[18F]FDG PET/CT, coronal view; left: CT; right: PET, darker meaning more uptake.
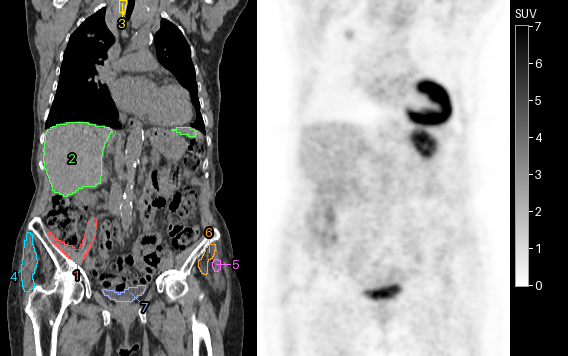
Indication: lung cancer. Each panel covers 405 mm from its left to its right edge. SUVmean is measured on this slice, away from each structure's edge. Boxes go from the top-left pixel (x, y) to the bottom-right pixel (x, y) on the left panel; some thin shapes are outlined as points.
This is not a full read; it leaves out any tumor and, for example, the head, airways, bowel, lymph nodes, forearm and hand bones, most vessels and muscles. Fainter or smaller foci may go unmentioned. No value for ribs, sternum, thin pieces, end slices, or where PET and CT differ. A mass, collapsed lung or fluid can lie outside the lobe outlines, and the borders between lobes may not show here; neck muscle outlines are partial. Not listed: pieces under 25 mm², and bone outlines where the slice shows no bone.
The plane lies in the middle of the trunk.
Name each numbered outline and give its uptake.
1: right iliopsoas, SUVmean 1.3
2: liver, SUVmean 1.8
3: right thyroid lobe
4: right gluteus medius, SUVmean 0.9
5: left gluteus medius
6: left gluteus minimus, SUVmean 0.6
7: urinary bladder, peak above SUV 7, the top of the scale
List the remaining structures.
Right adrenal gland: (104, 146) to (109, 155)
Right kidney: (73, 187) to (93, 203); SUVmean 2.1, above the liver
Left lower lobe: (191, 124) to (204, 132)
Right lower lobe: (45, 96) to (120, 126); SUVmean 0.3, well below the liver
Right middle lobe: (55, 71) to (107, 100); SUVmean 0.4, well below the liver
Left upper lobe: outline (162, 19) (171, 22) (178, 28) (189, 47) (190, 61) (192, 62) (196, 84) (196, 96) (199, 103) (198, 110) (203, 125) (194, 123) (196, 111) (190, 90) (177, 80) (173, 73) (160, 63) (157, 57) (155, 36) (160, 29) (160, 21); SUVmean 0.4, well below the liver
Right upper lobe: (60, 7) to (114, 74); SUVmean 0.4, well below the liver
Pancreas: (150, 150) to (159, 166); SUVmean 1.5, below the liver
Stomach: (148, 129) to (187, 160); SUVmean 4.9, well above the liver
Left thyroid lobe: (132, 0) to (139, 16)
Myocardium: outline (163, 82) (175, 82) (188, 92) (190, 104) (192, 105) (192, 117) (186, 123) (182, 125) (159, 125) (148, 119) (148, 114) (150, 114) (166, 122) (178, 122) (183, 120) (188, 113) (184, 97) (179, 90) (173, 87) (160, 87); above SUV 7, the top of the scale
Left atrium: (112, 77) to (156, 111); SUVmean 1.6, similar to the liver
Left ventricle: (148, 88) to (187, 121); SUVmean 4.6, well above the liver
Aorta: (120, 126) to (143, 218) and (132, 30) to (149, 48); SUVmean 1.3, below the liver
Left iliac artery: (162, 259) to (165, 261)
Right common iliac artery: (122, 221) to (129, 233)
Right iliac artery: (87, 255) to (90, 259)
Left external iliac or femoral vein: (159, 262) to (166, 271)
Right iliac vein: (85, 260) to (92, 269)
Inferior vena cava: (109, 184) to (120, 211) and (107, 133) to (114, 145) and (119, 114) to (125, 121); SUVmean 1.4, below the liver
Pulmonary artery: (113, 51) to (154, 70); SUVmean 1.1, below the liver
Right gluteus minimus: (34, 236) to (51, 286); SUVmean 0.6
Left iliopsoas: outline (201, 238) (202, 241) (196, 245) (179, 267) (168, 267) (166, 261) (168, 253) (175, 255) (181, 249) (194, 244) and (186, 305) to (192, 319); SUVmean 1.2
Left ilium and acetabulum: outline (211, 227) (215, 227) (218, 230) (218, 237) (208, 243) (204, 250) (193, 260) (189, 273) (185, 276) (174, 278) (166, 288) (158, 291) (157, 277) (166, 270) (179, 270); SUVmean 0.9
Left inferior pubic (ischiopubic) ramus: (138, 307) to (145, 323)
Right ilium and acetabulum: outline (33, 217) (39, 217) (42, 228) (51, 243) (58, 247) (68, 259) (77, 264) (84, 272) (90, 290) (89, 297) (85, 295) (85, 289) (74, 280) (57, 280) (55, 278) (57, 268) (54, 260) (37, 234) (28, 228); SUVmean 0.9
Right inferior pubic (ischiopubic) ramus: (102, 311) to (109, 325)
Left femur: (192, 315) to (211, 355) and (166, 277) to (187, 299) and (199, 294) to (202, 299); SUVmean 0.6
Right femur: (26, 277) to (83, 355); SUVmean 0.6
Left humerus: (205, 0) to (210, 3)
Right scapula: (53, 0) to (67, 8)
Right ribs: (94, 4) to (104, 12) and (77, 19) to (84, 25) and (66, 34) to (68, 40) and (60, 52) to (62, 61) and (55, 67) to (59, 74) and (52, 81) to (56, 89) and (49, 94) to (53, 102) and (44, 109) to (48, 119) and (40, 133) to (43, 141) and (38, 161) to (42, 168)
Left ribs: (162, 13) to (169, 21) and (179, 26) to (183, 35) and (191, 47) to (192, 55) and (194, 66) to (197, 74) and (197, 82) to (200, 91) and (199, 97) to (202, 106) and (202, 112) to (206, 125) and (207, 135) to (209, 143) and (203, 159) to (206, 166) and (205, 172) to (206, 177)